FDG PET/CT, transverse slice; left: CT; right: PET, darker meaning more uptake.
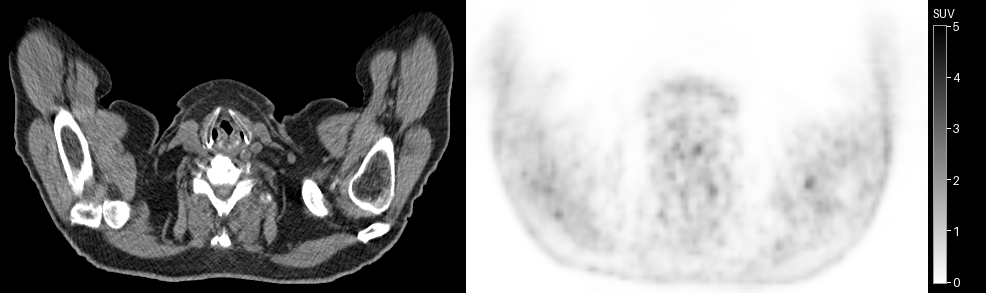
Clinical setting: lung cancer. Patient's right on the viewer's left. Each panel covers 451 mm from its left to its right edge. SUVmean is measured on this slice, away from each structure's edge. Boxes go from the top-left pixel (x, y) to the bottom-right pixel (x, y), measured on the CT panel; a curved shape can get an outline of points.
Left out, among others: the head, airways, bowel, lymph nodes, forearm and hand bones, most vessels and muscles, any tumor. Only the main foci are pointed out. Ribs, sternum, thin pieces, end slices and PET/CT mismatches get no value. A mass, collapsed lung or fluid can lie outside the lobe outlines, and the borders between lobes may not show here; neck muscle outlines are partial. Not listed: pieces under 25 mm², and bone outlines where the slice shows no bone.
Level of the lower cervical spine.
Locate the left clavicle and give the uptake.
At (302, 179) to (331, 216); SUVmean 0.8.
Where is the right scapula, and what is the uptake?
At (71, 196) to (102, 227); SUVmean 1.2.
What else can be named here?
Left scapula: (359, 222) to (387, 242); SUVmean 0.5
Vertebrae (parts of three levels): (198, 157) to (249, 184) and outline (197, 177) (221, 202) (226, 202) (240, 183) (253, 180) (254, 184) (248, 193) (234, 202) (226, 215) (220, 216) (209, 197) (194, 190) and (212, 235) to (228, 245); SUVmean 0.9
Right clavicle: (102, 201) to (130, 227); SUVmean 1.0
Left humerus: (347, 136) to (394, 213); SUVmean 0.8
Left deep back muscles (part): (231, 203) to (259, 243); SUVmean 0.8
Right humerus: (54, 108) to (101, 201); SUVmean 1.0
Right deep back muscles (part): (186, 200) to (213, 237); SUVmean 0.8